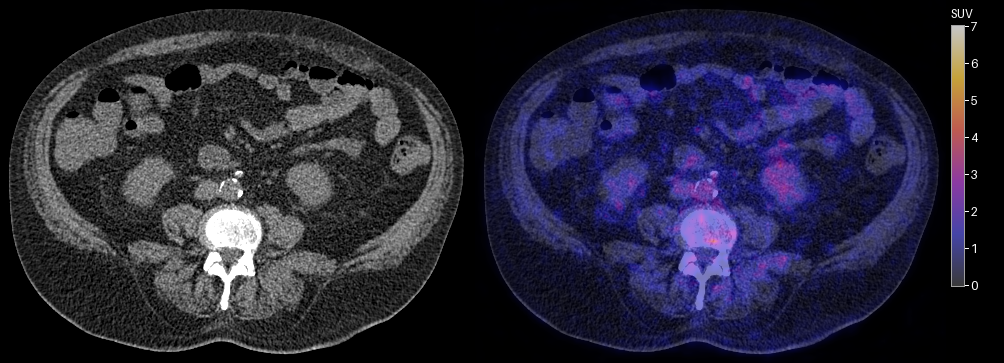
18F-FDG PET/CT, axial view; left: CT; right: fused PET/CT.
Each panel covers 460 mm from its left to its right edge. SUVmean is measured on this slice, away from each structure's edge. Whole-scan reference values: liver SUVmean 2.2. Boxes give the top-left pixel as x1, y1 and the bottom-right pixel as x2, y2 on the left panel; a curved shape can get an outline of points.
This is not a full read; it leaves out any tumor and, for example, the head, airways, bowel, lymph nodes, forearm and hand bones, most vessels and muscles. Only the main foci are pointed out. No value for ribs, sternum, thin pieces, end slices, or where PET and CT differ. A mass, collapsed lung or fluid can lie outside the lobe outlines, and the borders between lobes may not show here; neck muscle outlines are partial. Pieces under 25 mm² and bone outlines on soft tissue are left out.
Abdomen.
Left kidney x1=287 y1=163 x2=331 y2=205: SUVmean 2.2, similar to the liver. Right kidney at x1=125 y1=158 x2=172 y2=202. The aorta is at x1=219 y1=178 x2=241 y2=200, SUVmean 2.2, similar to the liver. Inferior vena cava x1=195 y1=180 x2=218 y2=199: SUVmean 1.9, similar to the liver. Left deep back muscles, x1=235 y1=266 x2=300 y2=317, SUVmean 1.1. Right deep back muscles, x1=158 y1=264 x2=217 y2=314, SUVmean 0.9. Left psoas x1=261 y1=206 x2=300 y2=249: SUVmean 1.1. Right psoas x1=165 y1=204 x2=200 y2=237: SUVmean 1.0. Vertebrae (parts of two levels) x1=205 y1=210 x2=260 y2=274 and x1=204 y1=252 x2=220 y2=269 and outline 213,264 223,267 227,277 231,269 238,264 246,269 246,274 236,274 229,281 226,308 222,308 221,303 225,281 218,274 208,271: SUVmean 2.0.